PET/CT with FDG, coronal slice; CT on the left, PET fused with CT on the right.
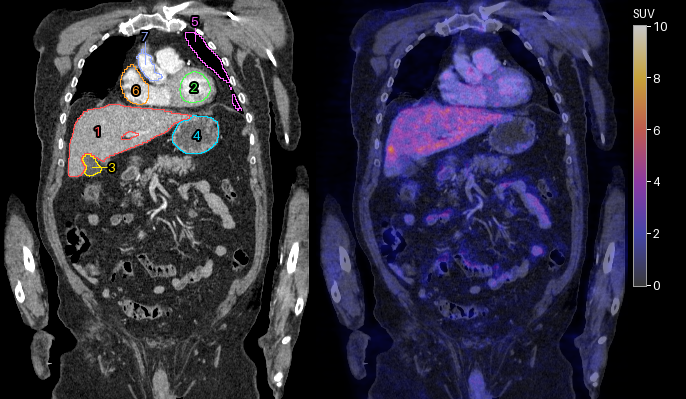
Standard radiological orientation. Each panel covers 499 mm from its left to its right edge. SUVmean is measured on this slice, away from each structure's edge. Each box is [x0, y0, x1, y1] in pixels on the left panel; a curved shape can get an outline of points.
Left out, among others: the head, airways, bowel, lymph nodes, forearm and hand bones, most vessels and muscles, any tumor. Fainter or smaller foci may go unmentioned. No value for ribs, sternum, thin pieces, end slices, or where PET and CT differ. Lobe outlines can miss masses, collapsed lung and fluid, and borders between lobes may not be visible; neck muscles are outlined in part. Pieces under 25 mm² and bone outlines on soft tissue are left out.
The plane lies in the front part of the trunk.
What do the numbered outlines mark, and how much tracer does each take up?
1: liver, SUVmean about 3.4 away from the foci
2: left ventricle, SUVmean about 2.3
3: gallbladder, SUVmean about 1.7
4: stomach, SUVmean about 0.9
5: left upper lobe, SUVmean about 0.5
6: right atrium, SUVmean about 2.1
7: aorta, SUVmean about 2.2
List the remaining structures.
Left lower lobe: [239, 109, 242, 112]
Right middle lobe: [71, 66, 120, 101]; SUVmean about 0.5
Right upper lobe: [83, 36, 134, 68]; SUVmean about 0.4
Pancreas: [139, 154, 195, 185] and [131, 189, 140, 204]; SUVmean about 1.3
Myocardium: [163, 66, 217, 108]; SUVmean about 2.1
Right ventricle: [146, 83, 171, 108]; SUVmean about 2.5
Portal and splenic vein: [126, 132, 137, 137] and [153, 173, 157, 177]
Junction of the right ventricular outflow tract and the main pulmonary artery: [155, 47, 181, 73]; SUVmean about 2.5
Left clavicle: [163, 3, 188, 18]
Sternum: [132, 13, 168, 31]
Right ribs: [119, 23, 123, 31] and [102, 33, 107, 39] and [89, 45, 95, 50] and [77, 59, 83, 67] and [71, 77, 76, 86] and [65, 93, 71, 100] and [60, 113, 64, 122] and [59, 138, 62, 148] and [58, 158, 62, 165]
Left ribs: [177, 19, 184, 29] and [196, 29, 203, 33] and [208, 41, 215, 48] and [221, 57, 227, 65] and [230, 76, 234, 84] and [238, 93, 243, 102] and [246, 113, 250, 121] and [250, 134, 253, 143] and [250, 156, 254, 163]
A focus of increased uptake lies in the liver, at [72, 146, 76, 152]; peak SUV 6.9 in this picture. A focus of increased uptake lies in the liver, at [119, 143, 123, 145]; peak SUV 5.3 in this picture.